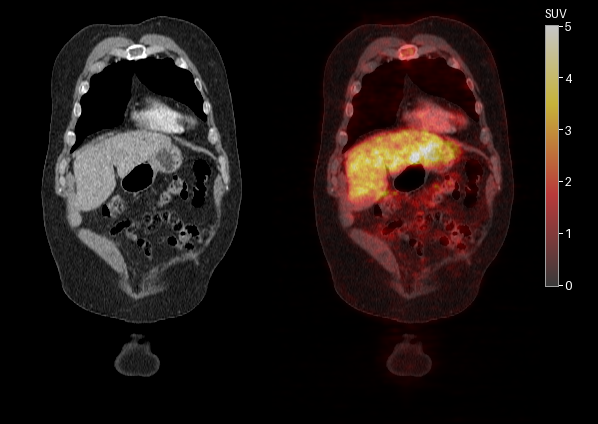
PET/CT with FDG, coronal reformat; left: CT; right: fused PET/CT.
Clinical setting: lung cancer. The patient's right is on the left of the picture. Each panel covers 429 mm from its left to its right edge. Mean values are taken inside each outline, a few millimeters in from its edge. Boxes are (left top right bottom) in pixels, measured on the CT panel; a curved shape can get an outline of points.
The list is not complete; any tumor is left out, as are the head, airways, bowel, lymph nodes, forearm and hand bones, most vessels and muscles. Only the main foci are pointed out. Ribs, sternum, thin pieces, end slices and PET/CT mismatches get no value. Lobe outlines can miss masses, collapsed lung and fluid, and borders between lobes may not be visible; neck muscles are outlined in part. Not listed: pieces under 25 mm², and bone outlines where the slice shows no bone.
The plane lies in the front part of the trunk.
The liver is at (70 131 171 226), mean SUV 3.2. Middle lobe of the right lung (71 94 128 151): mean SUV 0.4, well below the liver. The upper lobe of the left lung is at (136 60 205 119), mean SUV 0.4, well below the liver. Upper lobe of the right lung (85 62 132 95): mean SUV 0.3, well below the liver. Stomach with its contents, (120 144 181 192), mean SUV 1.5; in or next to it: peak above the display maximum of SUV 5. Right ventricle, (132 99 182 134), mean SUV 1.5, below the liver. Sternum at (126 45 145 59). Right rib: (74 103 80 115). Left ribs at (179 60 186 68) and (195 79 200 89) and (203 103 208 113).